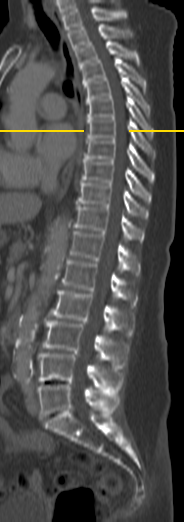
Sagittal CT along the spine; the yellow line, broken over the vertebra, marks the level of the next picture.
Level: T7.
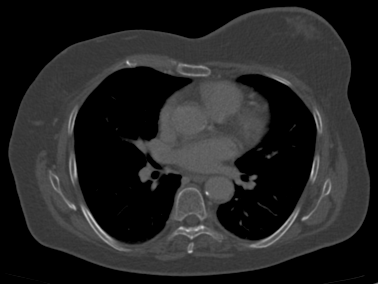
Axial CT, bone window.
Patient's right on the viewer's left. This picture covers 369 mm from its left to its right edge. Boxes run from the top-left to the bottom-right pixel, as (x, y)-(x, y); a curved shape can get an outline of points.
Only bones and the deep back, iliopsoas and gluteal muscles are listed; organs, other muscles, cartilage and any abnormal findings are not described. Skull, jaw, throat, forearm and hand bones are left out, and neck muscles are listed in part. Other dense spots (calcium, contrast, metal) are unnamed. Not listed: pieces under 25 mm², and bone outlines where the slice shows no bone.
| Structure | Location |
|---|---|
| part of T6 | (188, 242)-(193, 252) |
| T7 vertebra | (174, 188)-(206, 221) and (167, 225)-(223, 241) |
| left 4th rib | (270, 74)-(290, 85) |
| left 5th rib | (313, 109)-(321, 133) |
| left 6th rib | (310, 156)-(318, 184) |
| left 7th rib | outline (298, 208) (294, 221) (274, 242) (264, 247) (247, 245) (272, 236) |
| right 5th rib | (68, 106)-(76, 135) |
| right 6th rib | (70, 154)-(76, 185) |
| right 7th rib | outline (82, 205) (107, 236) (118, 245) (130, 250) (116, 249) (97, 235) (88, 222) |
| sternum | (178, 63)-(209, 75) |
| left scapula | (303, 179)-(331, 219) |
| right scapula | (49, 172)-(74, 208) |
| left deep back muscles | (196, 237)-(224, 252) |
| right deep back muscles | (159, 237)-(186, 252) |